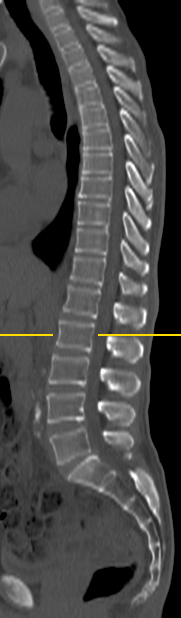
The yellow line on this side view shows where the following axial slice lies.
The line crosses the L2 vertebral body.
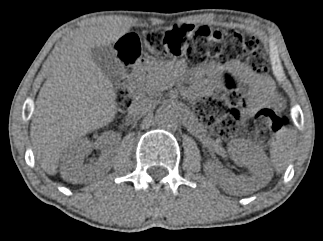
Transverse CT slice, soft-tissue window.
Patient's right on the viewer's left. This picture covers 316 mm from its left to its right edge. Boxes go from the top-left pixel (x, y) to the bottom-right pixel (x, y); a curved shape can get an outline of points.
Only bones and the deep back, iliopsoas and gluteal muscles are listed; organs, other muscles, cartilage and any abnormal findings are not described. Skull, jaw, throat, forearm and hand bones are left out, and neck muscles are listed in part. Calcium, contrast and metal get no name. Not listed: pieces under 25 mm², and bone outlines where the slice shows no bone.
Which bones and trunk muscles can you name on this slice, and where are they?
Anatomy:
- L2 vertebra: (115, 130) to (194, 192)
- Left 10th rib: (291, 106) to (302, 125)
- Left 11th rib: (285, 164) to (293, 180)
- Left 12th rib: (240, 196) to (254, 203)
- Right 10th rib: (23, 99) to (33, 118)
- Right 11th rib: (26, 149) to (33, 165)
- Right 12th rib: (58, 187) to (70, 194)
- Left deep back muscles: (162, 187) to (233, 222)
- Right deep back muscles: (77, 186) to (153, 222)
- Left psoas: (183, 136) to (199, 174)
- Right psoas: (115, 136) to (131, 171)